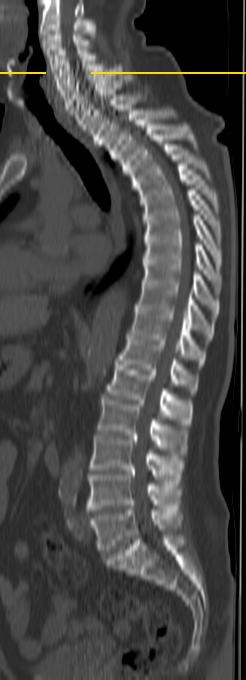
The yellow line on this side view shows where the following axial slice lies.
The slice is at C5.
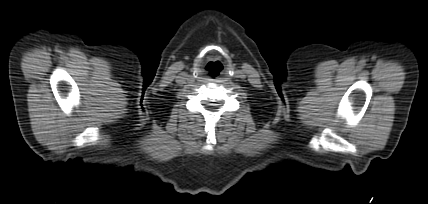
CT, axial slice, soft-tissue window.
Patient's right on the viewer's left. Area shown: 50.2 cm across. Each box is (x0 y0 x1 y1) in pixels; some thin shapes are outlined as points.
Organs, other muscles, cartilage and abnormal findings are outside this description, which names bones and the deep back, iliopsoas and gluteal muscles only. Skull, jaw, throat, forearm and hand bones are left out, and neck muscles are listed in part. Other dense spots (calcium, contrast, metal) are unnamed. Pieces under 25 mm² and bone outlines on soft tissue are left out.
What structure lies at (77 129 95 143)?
Right scapula.
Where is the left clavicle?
At (313 140 318 146).
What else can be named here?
Right deep back muscles (part): (184 129 198 143)
Left deep back muscles (part): (218 125 235 144)
Right humerus: (51 69 78 112)
Left scapula: (321 129 354 150)
Part of C6: (206 120 215 143)
C5 vertebra: (186 86 238 128)
Left humerus: (338 80 371 125)